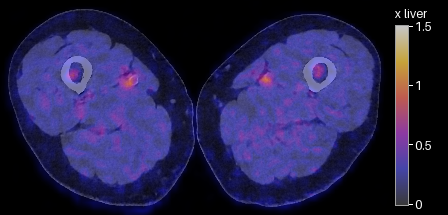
PET/CT with FDG, axial slice; fused image.
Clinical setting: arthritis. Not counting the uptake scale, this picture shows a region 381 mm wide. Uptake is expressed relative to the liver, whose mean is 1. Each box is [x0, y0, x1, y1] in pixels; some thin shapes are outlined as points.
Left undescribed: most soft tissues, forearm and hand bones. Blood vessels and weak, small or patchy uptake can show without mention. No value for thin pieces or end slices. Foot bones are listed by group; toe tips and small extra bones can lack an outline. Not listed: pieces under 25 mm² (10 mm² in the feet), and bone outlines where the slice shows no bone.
Thighs.
Anatomy and uptake:
- Left femur: [304, 55, 337, 91]; mean uptake 0.3 times the liver's
- Right femur: [61, 54, 92, 91]; mean uptake 0.3 times the liver's